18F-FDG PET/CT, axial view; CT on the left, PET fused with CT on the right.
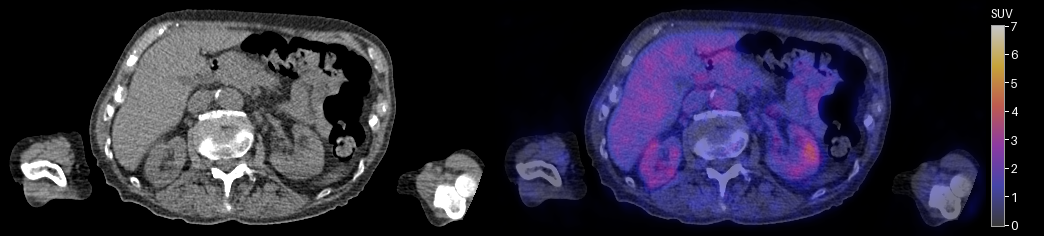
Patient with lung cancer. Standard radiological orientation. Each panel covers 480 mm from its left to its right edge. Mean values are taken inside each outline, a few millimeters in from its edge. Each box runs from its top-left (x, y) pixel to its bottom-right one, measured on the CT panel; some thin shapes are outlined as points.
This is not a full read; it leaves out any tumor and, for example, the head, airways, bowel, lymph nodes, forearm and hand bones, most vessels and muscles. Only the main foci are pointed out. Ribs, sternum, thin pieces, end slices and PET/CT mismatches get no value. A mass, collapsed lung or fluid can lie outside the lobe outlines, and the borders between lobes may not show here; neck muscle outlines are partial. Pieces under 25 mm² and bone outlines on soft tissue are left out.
The slice passes through the abdomen.
Gallbladder at (181, 78) to (190, 82). The left kidney is at (271, 124) to (323, 177), mean SUV 2.4, above the liver. Right kidney (144, 137) to (185, 185): mean SUV 2.3, above the liver. Liver, (112, 29) to (250, 170), mean SUV 2.0. Pancreas (220, 63) to (270, 90): mean SUV 1.8, similar to the liver. The stomach with its contents is at (234, 55) to (262, 71). Aorta, (215, 88) to (242, 108), mean SUV 1.9, similar to the liver. IVC, (187, 91) to (211, 111), mean SUV 1.5, below the liver. Left paraspinal muscles (234, 178) to (299, 216): mean SUV 0.9. Right paraspinal muscles (160, 181) to (223, 214): mean SUV 1.1. Left psoas muscle at (255, 141) to (263, 163). The right psoas muscle is at (189, 148) to (200, 168). Right humerus (21, 160) to (66, 186): mean SUV 0.4. Vertebrae (parts of two levels) (203, 111) to (235, 119) and (201, 132) to (248, 159) and outline (240, 164) (253, 171) (251, 173) (254, 179) (243, 171) (240, 176) (231, 180) (230, 190) (226, 196) (224, 181) (220, 177) (215, 177) (212, 169) (230, 174): mean SUV 1.4. The right ribs are at (115, 92) to (119, 100) and (104, 106) to (113, 119) and (106, 138) to (111, 157) and (130, 177) to (139, 185). Left ribs at (369, 120) to (377, 128) and (354, 160) to (363, 179) and (318, 189) to (330, 196).